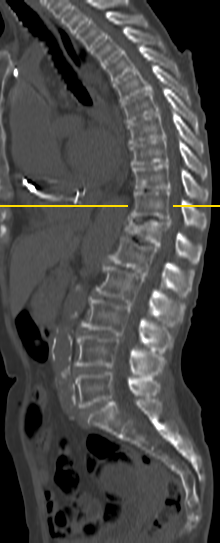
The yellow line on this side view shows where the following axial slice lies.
Level: T11.
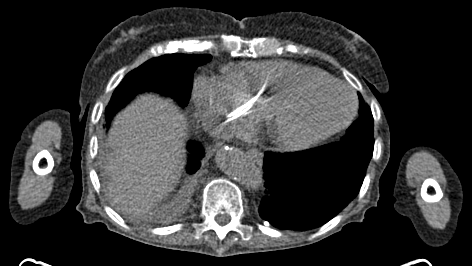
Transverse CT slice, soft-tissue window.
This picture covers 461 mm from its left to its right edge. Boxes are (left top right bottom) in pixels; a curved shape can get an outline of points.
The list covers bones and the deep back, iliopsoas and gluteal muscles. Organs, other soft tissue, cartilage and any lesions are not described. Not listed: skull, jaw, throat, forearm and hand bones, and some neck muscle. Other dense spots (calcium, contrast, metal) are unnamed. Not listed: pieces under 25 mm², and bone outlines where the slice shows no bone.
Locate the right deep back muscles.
At (174 230 216 248).
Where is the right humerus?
At (33 150 53 175).
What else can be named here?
T11 vertebra: (194 179 251 240)
Left 6th rib: (343 72 361 89)
Left humerus: (421 178 441 202)
Sternum: (230 37 258 56)
Left 10th rib: (309 218 339 238)
Right 11th rib: (154 224 181 234)
Left deep back muscles: (225 233 273 249)
Left 7th rib: (371 102 379 120)
Right 10th rib: (106 209 128 228)
Right 9th rib: (91 170 99 192)
Left 9th rib: (360 176 368 197)
Left 8th rib: (372 141 379 160)
Left 11th rib: (259 224 279 236)
Right 8th rib: (91 138 96 157)
Right 6th rib: (106 70 122 92)
Right 7th rib: (92 104 101 123)